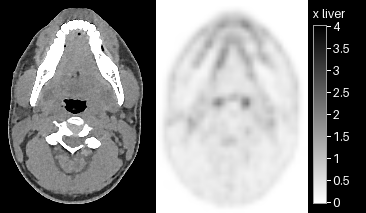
FDG PET/CT, axial view; left: CT; right: PET, darker meaning more uptake.
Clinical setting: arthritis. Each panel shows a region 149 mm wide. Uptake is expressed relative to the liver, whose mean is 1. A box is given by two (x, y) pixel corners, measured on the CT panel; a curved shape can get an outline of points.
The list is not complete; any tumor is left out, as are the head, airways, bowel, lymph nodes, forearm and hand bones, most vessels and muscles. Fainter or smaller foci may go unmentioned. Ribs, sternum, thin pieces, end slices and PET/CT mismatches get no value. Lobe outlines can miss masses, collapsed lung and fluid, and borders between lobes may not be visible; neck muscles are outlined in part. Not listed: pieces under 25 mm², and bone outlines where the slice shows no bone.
Level of the upper cervical spine.
| Structure | Location |
|---|---|
| cervical vertebra | (47, 121)-(98, 159) |
There is a focus of increased uptake at the level of the upper neck, left of the midline, in front of the spine (peak uptake 2.1 times the liver's mean), at (86, 98)-(93, 106). There is a focus of increased uptake at the level of the upper neck, right of the midline, in front of the spine (peak uptake 1.9 times the liver's mean), at (58, 99)-(65, 105). A focus of increased uptake lies at the level of the upper neck, over 4 cm in front of the spine, at (84, 20)-(94, 28); peak uptake 1.8 times the liver's mean. Focal uptake at the level of the upper neck, over 4 cm in front of the spine, near the midline, at (61, 48)-(70, 67): peak uptake 1.6 times the liver's mean.